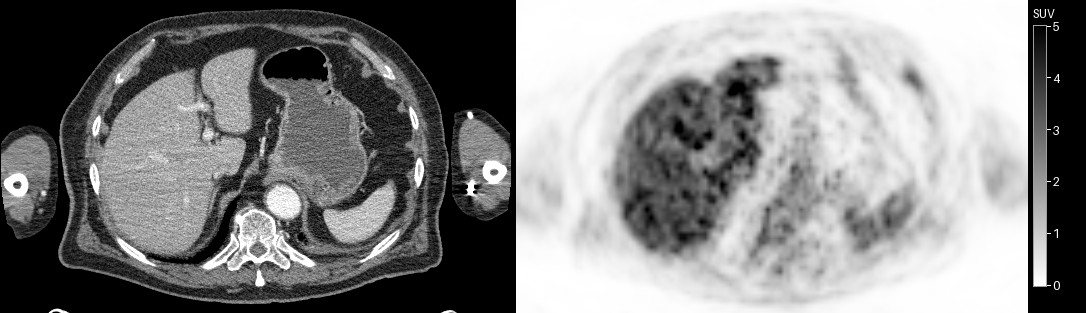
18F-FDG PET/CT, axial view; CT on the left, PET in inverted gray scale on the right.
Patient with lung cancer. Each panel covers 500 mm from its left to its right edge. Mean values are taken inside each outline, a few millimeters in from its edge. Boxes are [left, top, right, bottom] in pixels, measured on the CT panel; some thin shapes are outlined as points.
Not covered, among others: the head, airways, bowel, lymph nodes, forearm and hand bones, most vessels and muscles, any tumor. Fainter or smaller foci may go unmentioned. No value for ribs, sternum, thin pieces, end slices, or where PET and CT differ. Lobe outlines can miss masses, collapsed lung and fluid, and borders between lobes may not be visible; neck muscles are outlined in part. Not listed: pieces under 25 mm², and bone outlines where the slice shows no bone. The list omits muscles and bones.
Level of the lung bases and upper abdomen.
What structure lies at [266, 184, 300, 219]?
Aorta, SUVmean about 2.2.
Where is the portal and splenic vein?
At [203, 126, 213, 142] and [195, 103, 210, 111].
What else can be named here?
Liver: [100, 69, 245, 253] and [201, 47, 254, 132]; SUVmean about 3.4 away from the focus
Inferior vena cava: [214, 164, 231, 177]
Right lower lobe: outline 232,204 234,208 228,218 227,232 220,245 203,259 184,262 211,245
Right adrenal gland: [208, 186, 219, 214]
Spleen: [323, 180, 396, 242]; SUVmean about 2.6
Stomach: [258, 44, 367, 205]; SUVmean about 0.9
Focal uptake in the liver, at [213, 84, 227, 94]: peak over SUV 5, where the scale ends.